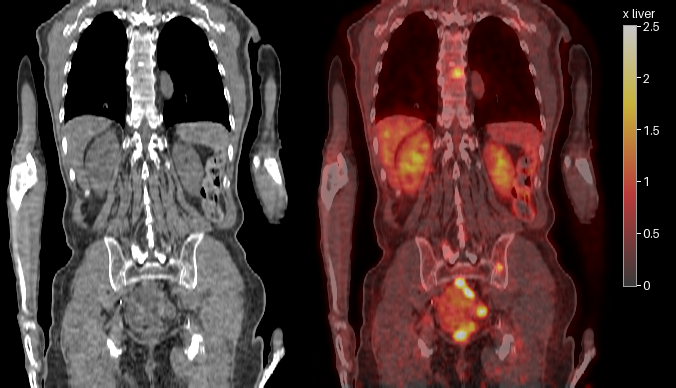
[18F]FDG PET/CT, coronal view; left: CT; right: fused PET/CT.
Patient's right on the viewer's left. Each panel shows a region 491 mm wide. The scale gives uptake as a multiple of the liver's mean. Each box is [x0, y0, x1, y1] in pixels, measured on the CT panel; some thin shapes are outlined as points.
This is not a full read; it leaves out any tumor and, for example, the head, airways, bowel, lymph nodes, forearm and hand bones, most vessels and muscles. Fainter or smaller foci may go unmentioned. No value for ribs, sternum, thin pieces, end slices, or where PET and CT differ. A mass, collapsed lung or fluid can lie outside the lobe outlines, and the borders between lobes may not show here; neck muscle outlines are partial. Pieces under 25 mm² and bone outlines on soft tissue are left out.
The plane lies in the back part of the trunk.
Structures:
Left kidney: [173, 144, 202, 193]; about 1.2 x liver
Right kidney: [86, 131, 118, 190]; about 1.3 x liver
Liver: [67, 116, 110, 187]; here 1.1 times the whole liver's mean
Lower lobe of the left lung: [158, 19, 229, 127]; about 0.3 x liver
Lower lobe of the right lung: [65, 31, 126, 127]; about 0.3 x liver
Upper lobe of the right lung: [76, 13, 123, 52]; about 0.3 x liver
Spleen: [177, 122, 227, 149]; about 0.7 x liver
Aorta: [160, 72, 173, 99]
Left paraspinal muscles: [149, 169, 187, 246] and [147, 0, 163, 15]; about 0.3 x liver
Right paraspinal muscles: [109, 166, 145, 246] and [123, 0, 141, 12]; about 0.3 x liver
Left gluteus maximus: [172, 269, 243, 387]; about 0.3 x liver
Right gluteus maximus: [62, 282, 102, 387]; about 0.4 x liver
Left gluteus medius: [198, 238, 228, 284]; about 0.3 x liver
Right gluteus medius: [77, 241, 107, 296]; about 0.3 x liver
Left iliac bone: [180, 235, 203, 287]; about 0.7 x liver
Left ischium: [185, 335, 201, 359]
Left pelvic bone: [185, 319, 190, 328]
Right iliac bone: [104, 238, 125, 290]; about 0.5 x liver
Right ischium: [107, 338, 121, 356]
Sacrum: [124, 247, 181, 284]; about 0.5 x liver
Left humerus: [254, 156, 258, 168]
Right humerus: [26, 153, 36, 184]; about 0.4 x liver
Left scapula: outline 191,0 195,0 196,3 200,3 201,6 205,6 208,18 213,25 223,25 223,30 221,30 220,33 218,33 214,27 210,27 204,9 198,8 197,5 193,5
Right scapula: outline 90,0 95,0 95,5 87,5 86,8 82,9 82,12 77,19 76,27 74,30 70,31 69,37 64,37 64,28 66,28 67,25 75,24 81,6 84,6 85,3 89,3
Vertebrae (parts of 15 levels): [143, 0, 145, 5] and [139, 9, 151, 18] and [126, 13, 142, 24] and [144, 13, 159, 24] and [130, 31, 152, 49] and [127, 50, 151, 65] and [127, 66, 153, 80] and [129, 78, 154, 96] and [131, 97, 155, 115] and [131, 113, 142, 127] and [146, 113, 158, 127] and [130, 131, 141, 155] and [149, 135, 159, 159] and [130, 150, 135, 165] and [154, 153, 159, 165] and [141, 163, 148, 177] and [165, 163, 168, 168] and [144, 188, 148, 202] and [146, 207, 151, 221] and [147, 225, 152, 237] and [149, 238, 152, 246]; about 0.7 x liver
Right ribs: [115, 9, 125, 21] and [79, 19, 91, 30] and [127, 28, 132, 40] and [70, 44, 76, 52] and [64, 63, 70, 74] and [62, 84, 66, 96] and [59, 110, 63, 121] and [127, 116, 129, 124] and [62, 138, 66, 152] and [123, 138, 128, 149] and [70, 169, 74, 180] and [86, 191, 88, 196]
Left ribs: [162, 13, 176, 21] and [192, 19, 208, 30] and [152, 28, 157, 40] and [210, 41, 217, 52] and [218, 66, 224, 74] and [224, 88, 229, 102] and [229, 116, 233, 127] and [160, 116, 162, 121] and [160, 138, 166, 149] and [229, 144, 232, 159] and [224, 178, 229, 187]
There is also increased uptake at [153, 288, 161, 296] and [168, 310, 173, 315] (brightest of these: peak above the display maximum of 2.5 x liver), outside the named organs. Uptake is also increased at [144, 332, 154, 337] and [145, 278, 152, 287] (brightest of these: peak above the display maximum of 2.5 x liver).